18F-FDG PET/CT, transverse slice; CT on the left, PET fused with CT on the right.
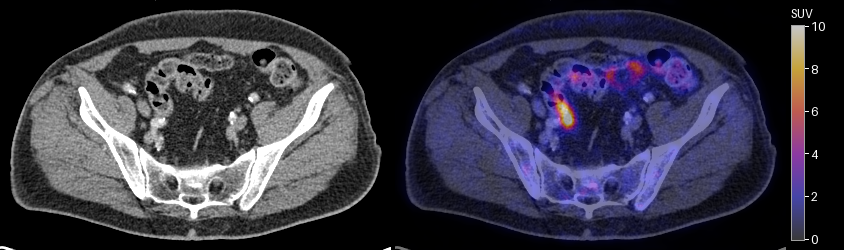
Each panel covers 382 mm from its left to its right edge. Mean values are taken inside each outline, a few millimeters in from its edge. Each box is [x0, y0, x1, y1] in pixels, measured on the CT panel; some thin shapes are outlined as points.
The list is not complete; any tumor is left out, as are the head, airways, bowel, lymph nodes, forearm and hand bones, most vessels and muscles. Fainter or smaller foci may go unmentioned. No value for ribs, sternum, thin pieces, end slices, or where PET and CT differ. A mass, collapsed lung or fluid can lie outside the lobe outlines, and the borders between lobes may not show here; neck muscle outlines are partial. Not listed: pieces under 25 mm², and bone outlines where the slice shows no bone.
The slice passes through the pelvis.
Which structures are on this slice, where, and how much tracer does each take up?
| Structure | Location | Uptake |
|---|---|---|
| left iliac artery | [248, 92, 258, 102] | - |
| right iliac artery | [123, 83, 135, 93] | - |
| left iliac vein | [233, 114, 247, 130] | - |
| right iliac vein | [137, 99, 150, 114] | - |
| left paraspinal muscles | [203, 208, 225, 216] | - |
| right paraspinal muscles | [162, 205, 187, 216] | - |
| left gluteus maximus | [256, 172, 330, 213] | mean SUV 0.6 |
| right gluteus maximus | outline 42,157 127,189 144,213 134,215 57,187 46,176 | mean SUV 0.7 |
| left gluteus medius | [271, 106, 355, 184] | mean SUV 0.9 |
| right gluteus medius | [32, 99, 118, 173] | mean SUV 0.9 |
| left gluteus minimus | outline 328,94 341,97 344,103 341,110 318,131 297,141 316,122 | mean SUV 1.2 |
| right gluteus minimus | outline 62,91 73,94 79,114 101,137 102,144 92,141 72,124 60,99 | mean SUV 0.8 |
| left iliopsoas muscle | [251, 80, 321, 142] | mean SUV 0.9 |
| right iliopsoas muscle | [72, 72, 135, 131] | mean SUV 0.8 |
| left iliac bone | outline 330,83 332,90 322,100 315,122 285,146 261,195 247,210 243,210 240,200 251,176 257,149 276,142 295,128 320,89 | mean SUV 1.7 |
| right iliac bone | outline 80,86 87,91 91,104 102,118 135,143 144,175 142,198 129,187 106,140 80,114 | mean SUV 1.6 |
| sacrum | [140, 149, 255, 218] | mean SUV 1.7 |
There is also increased uptake at [158, 93, 180, 129], [233, 62, 247, 75] and [211, 69, 218, 80] (brightest of these: peak above the display maximum of SUV 10), outside the named organs. Uptake is also increased at [176, 73, 183, 80] (SUV up to 5.4 here).